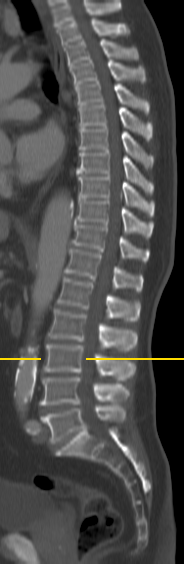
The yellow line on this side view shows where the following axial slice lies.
The slice is at L3.
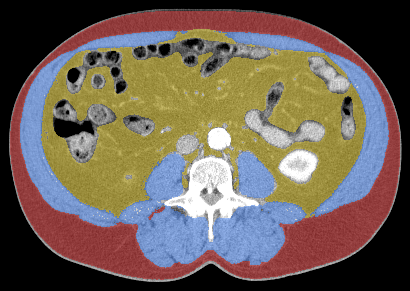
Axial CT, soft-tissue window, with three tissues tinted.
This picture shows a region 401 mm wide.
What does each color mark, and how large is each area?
Yellow: visceral fat, 285 cm²
Blue: skeletal muscle, 199 cm²
Red: subcutaneous fat, 199 cm²